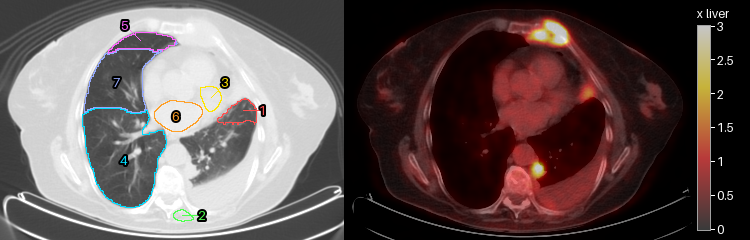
[18F]FDG PET/CT, axial view (lung window); left: CT; right: fused PET/CT.
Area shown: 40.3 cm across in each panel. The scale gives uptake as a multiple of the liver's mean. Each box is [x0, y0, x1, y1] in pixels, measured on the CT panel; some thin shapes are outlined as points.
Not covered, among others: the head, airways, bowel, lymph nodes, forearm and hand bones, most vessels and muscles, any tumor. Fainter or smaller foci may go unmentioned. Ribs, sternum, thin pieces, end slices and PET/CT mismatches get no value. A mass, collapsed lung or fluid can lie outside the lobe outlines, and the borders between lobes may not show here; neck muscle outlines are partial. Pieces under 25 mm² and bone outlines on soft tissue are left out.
Thoracic level.
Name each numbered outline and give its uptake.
1: left upper lobe
2: left deep back muscles
3: myocardium
4: right lower lobe, mean uptake 0.2 times the liver's
5: right upper lobe
6: left atrium, mean uptake 0.8 times the liver's
7: right middle lobe, mean uptake 0.2 times the liver's
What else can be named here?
Left lower lobe: [180, 121, 256, 187]; mean uptake 0.3 times the liver's
Right atrium: [143, 61, 163, 100]; mean uptake 0.8 times the liver's
Right ventricle: [182, 56, 214, 86]; mean uptake 0.7 times the liver's
Aorta: [163, 71, 190, 98] and [164, 144, 186, 165]; mean uptake 0.8 times the liver's
Right deep back muscles: [149, 209, 163, 218]
Left scapula: [264, 147, 281, 172]
Right scapula: [61, 154, 80, 183]
Sternum: [160, 22, 187, 33]
Vertebrae (parts of two levels): [157, 167, 182, 194] and [156, 198, 162, 202] and [174, 200, 180, 203] and [156, 202, 181, 215]
Right ribs: [85, 60, 97, 82] and [76, 102, 82, 119] and [79, 131, 83, 148] and [86, 165, 98, 195] and [131, 190, 157, 212]
Left ribs: [217, 41, 228, 54] and [242, 72, 253, 90] and [255, 101, 263, 115] and [258, 127, 263, 141] and [244, 159, 257, 192] and [181, 192, 210, 214]
Focal uptake in the chest, left of the midline, next to the sternum, at [180, 19, 221, 45]: peak over 3 x liver, where the scale ends. Focal uptake in the chest, left of the midline, next to the left lower lobe and the aorta, at [182, 161, 196, 178]: peak over 3 x liver, where the scale ends. There is a focus of increased uptake in the chest, left of the midline, next to the left upper lobe (peak uptake 1.7 times the liver's mean), at [236, 88, 244, 97].